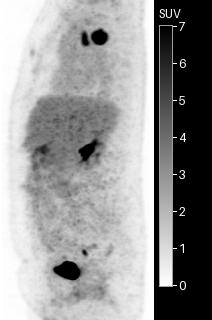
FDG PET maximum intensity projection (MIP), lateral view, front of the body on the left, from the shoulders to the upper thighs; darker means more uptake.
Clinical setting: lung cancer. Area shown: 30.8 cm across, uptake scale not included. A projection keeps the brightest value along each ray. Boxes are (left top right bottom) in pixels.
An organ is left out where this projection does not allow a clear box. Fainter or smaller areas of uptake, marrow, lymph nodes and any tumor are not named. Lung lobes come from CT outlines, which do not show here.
Visible uptake, head to foot:
Liver: (16 95 119 176); around SUV 3.5 as projected
Bladder: (49 254 81 281); peak above the display maximum of SUV 7
Kidney region: (62 122 108 174); peak above the display maximum of SUV 7
Focal uptake at the level of the chest, at (90 29 108 45): peak above the display maximum of SUV 7. A focus of increased uptake lies at the level of the chest, at (79 31 90 47); peak above the display maximum of SUV 7. There is a focus of increased uptake at the level of the abdomen (SUV up to 6.2 here), at (33 144 49 155).